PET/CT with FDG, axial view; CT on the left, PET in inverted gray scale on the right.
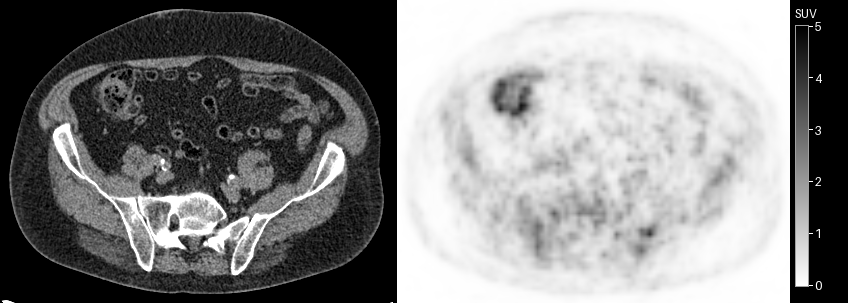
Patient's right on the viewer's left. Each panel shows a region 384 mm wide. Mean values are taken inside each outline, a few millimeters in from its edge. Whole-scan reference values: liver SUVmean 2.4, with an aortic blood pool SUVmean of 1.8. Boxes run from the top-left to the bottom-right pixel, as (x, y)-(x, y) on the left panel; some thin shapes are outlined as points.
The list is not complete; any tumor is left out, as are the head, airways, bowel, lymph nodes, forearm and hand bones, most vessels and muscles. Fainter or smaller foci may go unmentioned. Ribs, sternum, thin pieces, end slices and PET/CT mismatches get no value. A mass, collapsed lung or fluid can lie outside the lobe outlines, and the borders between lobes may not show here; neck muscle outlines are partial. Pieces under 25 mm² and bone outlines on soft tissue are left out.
Pelvis.
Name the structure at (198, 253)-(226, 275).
Left paraspinal muscles, mean SUV 0.8.
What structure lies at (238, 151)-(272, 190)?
Left psoas muscle, mean SUV 0.8.
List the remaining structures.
Right gluteus maximus: (73, 228)-(130, 267); mean SUV 0.6
Sacrum: (138, 188)-(247, 253); mean SUV 1.6
Right iliopsoas muscle: (79, 145)-(150, 195); mean SUV 0.9
Left iliac bone: outline (327, 142) (340, 146) (343, 152) (340, 173) (320, 190) (290, 202) (268, 219) (246, 267) (233, 275) (231, 259) (248, 223) (255, 214) (275, 211) (313, 184); mean SUV 1.8
Left iliac vein: (222, 185)-(240, 202)
Right iliac vein: (156, 171)-(169, 184)
Right iliac artery: (150, 154)-(164, 167)
Right iliac bone: outline (65, 122) (69, 123) (78, 158) (89, 176) (113, 196) (135, 197) (138, 213) (154, 240) (150, 270) (139, 264) (121, 212) (90, 182) (71, 171) (62, 159) (54, 144) (53, 132); mean SUV 1.8
Right paraspinal muscles: (156, 249)-(186, 272); mean SUV 1.0
Right gluteus medius: (48, 160)-(124, 236); mean SUV 0.9
Left iliacus muscle: outline (318, 152) (320, 161) (314, 181) (306, 190) (264, 210) (253, 208) (268, 192) (282, 183) (292, 182); mean SUV 0.8
Left gluteus medius: outline (339, 177) (343, 180) (343, 188) (331, 215) (280, 244) (262, 247) (262, 237) (271, 223) (287, 209) (323, 194); mean SUV 0.9
Left gluteus maximus: (255, 245)-(291, 268); mean SUV 0.4
Left iliac artery: (227, 174)-(241, 187)